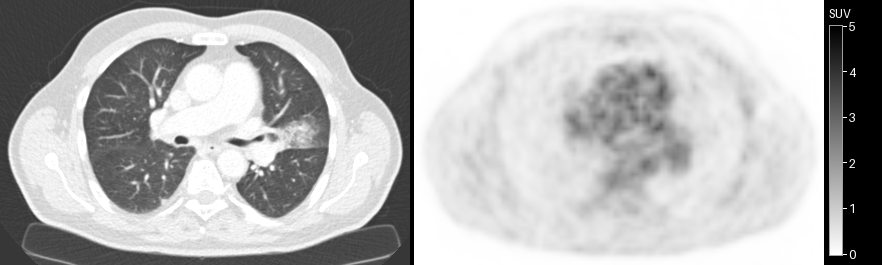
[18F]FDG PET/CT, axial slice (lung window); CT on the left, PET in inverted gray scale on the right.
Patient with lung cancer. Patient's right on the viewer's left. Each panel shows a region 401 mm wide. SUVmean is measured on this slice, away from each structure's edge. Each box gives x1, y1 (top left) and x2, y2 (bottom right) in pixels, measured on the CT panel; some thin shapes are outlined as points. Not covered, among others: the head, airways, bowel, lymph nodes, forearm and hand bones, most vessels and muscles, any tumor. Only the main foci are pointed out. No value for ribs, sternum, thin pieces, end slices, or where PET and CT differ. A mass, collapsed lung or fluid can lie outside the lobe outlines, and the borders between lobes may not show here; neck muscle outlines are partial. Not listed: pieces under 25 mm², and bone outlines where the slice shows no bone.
The slice passes through the chest.
Outlined structures:
- Left lower lobe: x1=237 y1=146 x2=327 y2=217; SUVmean 0.5
- Right lower lobe: x1=91 y1=143 x2=194 y2=213; SUVmean 0.6
- Left upper lobe: x1=235 y1=41 x2=330 y2=147 and x1=268 y1=133 x2=279 y2=140; SUVmean 0.5
- Right upper lobe: x1=83 y1=38 x2=205 y2=160; SUVmean 0.5
- Aorta: x1=185 y1=64 x2=219 y2=100 and x1=217 y1=149 x2=245 y2=176; SUVmean 2.1
- Pulmonary artery: x1=163 y1=63 x2=253 y2=139 and x1=260 y1=146 x2=271 y2=159; SUVmean 2.2
- Left deep back muscles: x1=209 y1=211 x2=248 y2=236; SUVmean 0.7
- Right deep back muscles: x1=163 y1=211 x2=197 y2=234; SUVmean 0.6
- Left scapula: outline 361,152 367,156 367,160 356,168 351,185 337,199 321,210 320,208 325,202 337,196 349,184 355,157
- Right scapula: outline 49,153 56,156 57,165 68,188 77,197 89,204 93,210 88,209 72,196 60,174 47,165 45,157
- Sternum: x1=193 y1=33 x2=226 y2=44
- Vertebra: x1=189 y1=160 x2=222 y2=193 and x1=185 y1=200 x2=225 y2=219; SUVmean 1.8
- Right ribs: x1=98 y1=51 x2=122 y2=73 and x1=78 y1=88 x2=88 y2=108 and x1=78 y1=132 x2=85 y2=159 and x1=91 y1=181 x2=113 y2=213 and x1=162 y1=199 x2=182 y2=215
- Left ribs: x1=297 y1=57 x2=316 y2=76 and x1=326 y1=97 x2=334 y2=116 and x1=329 y1=135 x2=334 y2=157 and x1=308 y1=177 x2=327 y2=208 and outline 227,192 260,217 276,224 265,225 248,220 243,211 230,199